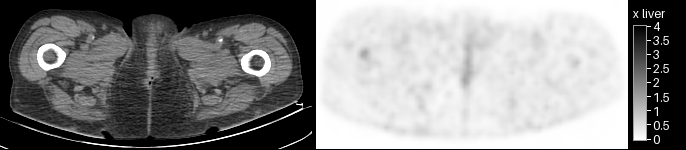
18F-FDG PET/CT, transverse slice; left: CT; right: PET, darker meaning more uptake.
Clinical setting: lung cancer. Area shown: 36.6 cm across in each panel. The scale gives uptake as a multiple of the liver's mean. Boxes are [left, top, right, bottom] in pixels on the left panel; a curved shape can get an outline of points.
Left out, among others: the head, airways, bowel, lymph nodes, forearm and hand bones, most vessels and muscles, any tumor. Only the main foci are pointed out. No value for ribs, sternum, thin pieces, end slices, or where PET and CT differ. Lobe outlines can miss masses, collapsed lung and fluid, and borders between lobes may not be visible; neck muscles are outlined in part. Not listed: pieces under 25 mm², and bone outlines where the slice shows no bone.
Level of the upper thighs, below the pelvic bones.
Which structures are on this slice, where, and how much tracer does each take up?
| Structure | Location | Uptake |
|---|---|---|
| left gluteus maximus | [202, 84, 258, 118] | mean uptake 0.4 times the liver's |
| right gluteus maximus | [47, 87, 102, 120] | mean uptake 0.3 times the liver's |
| left femur | [241, 50, 270, 76] | mean uptake 0.5 times the liver's |
| right femur | [37, 43, 65, 70] | mean uptake 0.8 times the liver's |